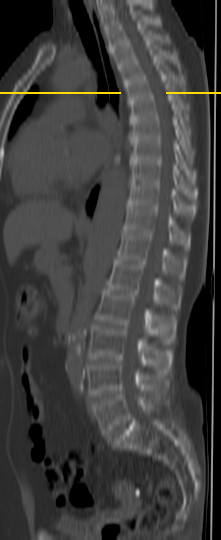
The yellow line on this side view shows where the following axial slice lies.
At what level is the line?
The line runs through the body of T5.
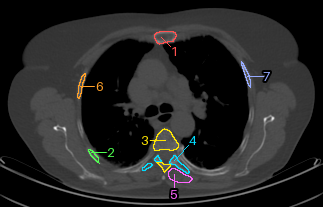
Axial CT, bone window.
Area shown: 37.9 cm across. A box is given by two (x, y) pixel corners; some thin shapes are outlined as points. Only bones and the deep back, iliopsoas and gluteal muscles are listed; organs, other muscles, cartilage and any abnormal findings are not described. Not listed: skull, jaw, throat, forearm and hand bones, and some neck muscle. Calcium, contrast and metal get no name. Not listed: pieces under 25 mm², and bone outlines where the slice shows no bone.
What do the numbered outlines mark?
1: sternum
2: right 5th rib
3: T5 vertebra
4: T6 vertebra
5: left deep back muscles
6: right 3rd rib
7: left 3rd rib
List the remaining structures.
Left 4th rib: (249, 108)-(253, 124)
Left 5th rib: (240, 135)-(247, 153)
Left 6th rib: outline (180, 147) (182, 147) (183, 156) (194, 166) (207, 170) (227, 167) (227, 171) (216, 175) (204, 175) (192, 171) (181, 161) (178, 154)
Right 4th rib: (78, 121)-(82, 137)
Right 6th rib: (117, 152)-(153, 172)
Left scapula: outline (269, 115) (273, 116) (273, 119) (265, 125) (265, 137) (263, 144) (250, 158) (247, 164) (248, 171) (244, 174) (236, 175) (237, 173) (241, 172) (245, 168) (250, 156) (261, 144) (264, 135) (263, 119) (264, 117)
Right scapula: outline (56, 125) (65, 127) (66, 144) (74, 157) (89, 172) (102, 177) (105, 182) (99, 178) (80, 176) (81, 167) (66, 148) (63, 132) (54, 129)
Right deep back muscles: (138, 166)-(161, 180)